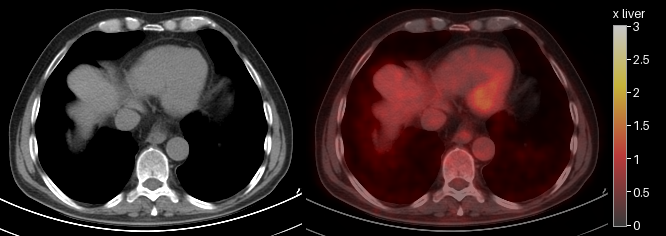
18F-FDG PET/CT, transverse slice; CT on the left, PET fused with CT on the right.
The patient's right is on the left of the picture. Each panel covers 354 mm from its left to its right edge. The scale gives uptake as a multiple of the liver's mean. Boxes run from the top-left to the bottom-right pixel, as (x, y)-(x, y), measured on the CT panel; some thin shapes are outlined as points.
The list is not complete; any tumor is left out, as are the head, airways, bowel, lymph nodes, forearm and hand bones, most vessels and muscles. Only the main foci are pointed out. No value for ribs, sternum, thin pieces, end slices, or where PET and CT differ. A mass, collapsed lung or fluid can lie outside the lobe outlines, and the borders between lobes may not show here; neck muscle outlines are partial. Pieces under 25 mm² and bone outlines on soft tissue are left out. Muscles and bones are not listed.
Lower chest and upper abdomen.
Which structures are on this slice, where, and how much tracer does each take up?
| Structure | Location | Uptake |
|---|---|---|
| liver | (67, 64)-(117, 121) | mean uptake on this slice 0.9 times the whole liver's mean |
| left lower lobe | (177, 58)-(266, 201) | mean uptake 0.3 times the liver's |
| right lower lobe | (36, 57)-(136, 203) | mean uptake 0.3 times the liver's |
| right middle lobe | (64, 31)-(143, 58) | mean uptake 0.1 times the liver's |
| left upper lobe | (200, 30)-(239, 65) | mean uptake 0.1 times the liver's |
| myocardium | (159, 50)-(209, 115) | mean uptake 0.9 times the liver's |
| right atrium | (119, 84)-(143, 108) | - |
| left ventricle | (178, 56)-(203, 97) | mean uptake 0.7 times the liver's |
| right ventricle | (128, 46)-(187, 95) | mean uptake 0.6 times the liver's |
| aorta | (165, 136)-(189, 160) | mean uptake 0.7 times the liver's |
| inferior vena cava | (115, 108)-(139, 130) | mean uptake 0.7 times the liver's |